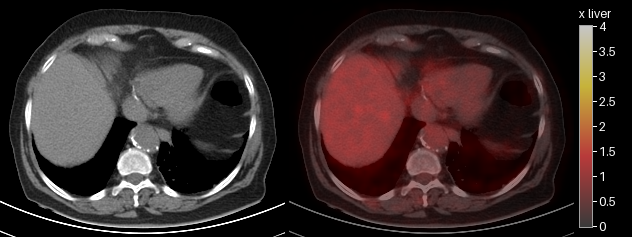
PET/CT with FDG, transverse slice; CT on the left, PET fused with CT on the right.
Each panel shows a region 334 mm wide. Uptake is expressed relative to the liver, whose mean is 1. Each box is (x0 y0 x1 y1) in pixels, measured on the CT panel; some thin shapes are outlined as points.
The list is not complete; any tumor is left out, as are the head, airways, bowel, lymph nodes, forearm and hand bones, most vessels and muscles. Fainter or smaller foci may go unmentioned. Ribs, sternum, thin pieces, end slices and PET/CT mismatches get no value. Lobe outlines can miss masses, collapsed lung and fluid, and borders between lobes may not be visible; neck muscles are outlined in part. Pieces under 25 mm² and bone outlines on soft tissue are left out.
Lower chest and upper abdomen.
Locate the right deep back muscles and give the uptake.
At (93 191 132 211); mean uptake 0.4 times the liver's.
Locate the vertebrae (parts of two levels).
At (118 150 151 175) and outline 145,180 148,180 155,186 158,192 145,186 136,192 129,187 123,187 116,194 112,194 113,189 123,181 132,185 138,185 and (134 194 137 206).
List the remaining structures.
Right atrium: (126 89 146 106)
Right ventricle: (139 65 200 103); mean uptake 0.7 times the liver's
Left deep back muscles: (140 190 179 209); mean uptake 0.3 times the liver's
Aorta: (131 124 158 151); mean uptake 0.8 times the liver's
Inferior vena cava: (123 102 145 121)
Right ribs: (42 56 54 72) and (25 99 30 128) and (42 175 75 200) and (89 190 105 200)
Right lower lobe: outline 116,119 134,123 126,132 115,164 98,191 90,195 75,194 58,186 41,169 35,150 45,161 57,168 71,170 89,163 102,149; mean uptake 0.5 times the liver's
Left lower lobe: (157 131 243 192); mean uptake 0.3 times the liver's
Myocardium: (167 86 195 122)
Liver: (31 54 115 165); here 1.0 times the whole liver's mean
Left ribs: (245 76 253 95) and (249 117 254 137) and (201 167 239 197) and (163 187 177 196)
Spleen: (196 142 204 147)